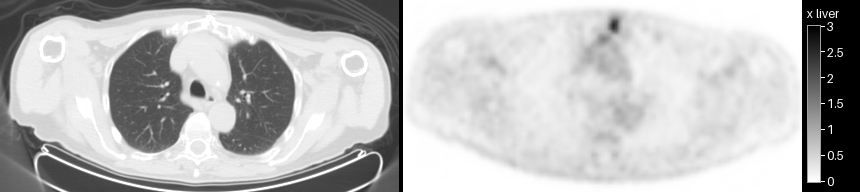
[18F]FDG PET/CT, transverse slice (lung window); CT on the left, PET in inverted gray scale on the right.
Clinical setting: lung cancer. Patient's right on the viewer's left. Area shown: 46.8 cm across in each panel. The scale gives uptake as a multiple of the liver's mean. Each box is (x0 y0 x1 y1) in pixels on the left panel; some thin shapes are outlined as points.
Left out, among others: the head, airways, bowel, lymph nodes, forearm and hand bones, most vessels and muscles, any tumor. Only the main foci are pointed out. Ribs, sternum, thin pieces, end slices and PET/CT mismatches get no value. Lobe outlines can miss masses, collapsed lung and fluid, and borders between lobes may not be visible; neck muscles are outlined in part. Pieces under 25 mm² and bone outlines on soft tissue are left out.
The slice passes through the chest.
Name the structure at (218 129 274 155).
Left lower lobe, mean uptake 0.3 times the liver's.
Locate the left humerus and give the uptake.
At (341 50 366 76); mean uptake 0.2 times the liver's.
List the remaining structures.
Right humerus: (39 35 65 61); mean uptake 0.2 times the liver's
Vertebrae (parts of two levels): (187 114 208 127) and outline 207,127 211,135 209,148 219,158 209,157 198,163 185,156 173,160 167,158 168,154 185,149 187,131 195,135 and (194 170 198 175)
Left deep back muscles: (202 160 227 172); mean uptake 0.5 times the liver's
Right scapula: outline 76,96 88,98 96,127 104,143 112,150 124,153 123,158 105,148 91,118 80,111
Right lower lobe: (167 119 185 147)
Sternum: (183 16 230 37)
Left scapula: outline 315,112 323,113 318,125 305,132 297,146 285,159 270,164 271,159 282,158 296,145 309,119
Aorta: (189 43 228 83) and (208 102 234 131); mean uptake 0.8 times the liver's
Left upper lobe: (226 40 294 141); mean uptake 0.2 times the liver's
Right deep back muscles: (168 159 192 171)
Right ribs: (128 32 145 46) and (105 61 112 77) and (103 96 108 112) and (112 128 121 143) and (134 153 157 159)
Right upper lobe: (108 31 192 152); mean uptake 0.2 times the liver's
Left ribs: (272 44 286 60) and (294 72 300 85) and (294 100 299 115) and (284 128 292 141) and (260 148 278 161)
There is a focus of increased uptake at the edge of the sternum (peak uptake 2.5 times the liver's mean), at (207 21 213 32).